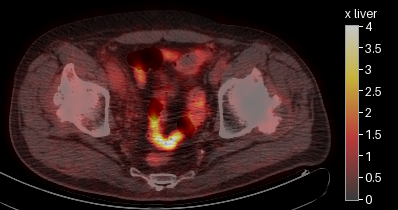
18F-FDG PET/CT, axial view; fused image.
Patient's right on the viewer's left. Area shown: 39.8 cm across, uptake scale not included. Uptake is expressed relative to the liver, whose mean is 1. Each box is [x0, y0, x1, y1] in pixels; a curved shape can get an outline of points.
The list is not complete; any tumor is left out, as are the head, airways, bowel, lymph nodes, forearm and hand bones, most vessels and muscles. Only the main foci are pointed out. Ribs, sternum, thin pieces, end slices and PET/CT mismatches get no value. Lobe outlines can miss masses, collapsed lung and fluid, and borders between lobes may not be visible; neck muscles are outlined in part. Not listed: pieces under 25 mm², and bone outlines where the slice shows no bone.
The slice passes through the pelvis.
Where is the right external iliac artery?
At [106, 64, 118, 74].
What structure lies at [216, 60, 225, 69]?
Left external iliac or femoral artery.
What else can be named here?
Sacrum: [146, 172, 194, 190] and [130, 168, 141, 176]; about 0.3 x liver
Right gluteus minimus: outline 49,63 54,65 53,103 57,113 69,121 73,128 54,123 41,103 39,87; about 0.5 x liver
Right iliac bone and acetabulum: [57, 64, 108, 136]; about 0.5 x liver
Left iliac bone and acetabulum: [219, 69, 274, 137]; about 0.3 x liver
Right iliopsoas muscle: [61, 47, 106, 86]; about 0.5 x liver
Right external iliac vein: [109, 72, 121, 89]
Left gluteus minimus: [270, 65, 291, 124]; about 0.5 x liver
Left gluteus maximus: outline 304,122 309,125 309,140 302,149 213,186 201,187 193,184 196,178 221,161 275,142; about 0.3 x liver
Left gluteus medius: [279, 66, 307, 128]; about 0.3 x liver
Right gluteus maximus: [25, 129, 133, 186]; about 0.4 x liver
Right gluteus medius: [19, 70, 50, 135]; about 0.4 x liver
Left external iliac or femoral vein: [209, 67, 220, 84]
Left iliopsoas muscle: [222, 47, 263, 77]; about 0.3 x liver
There is increased uptake at [150, 115, 181, 149] (peak above the display maximum of 4 x liver).